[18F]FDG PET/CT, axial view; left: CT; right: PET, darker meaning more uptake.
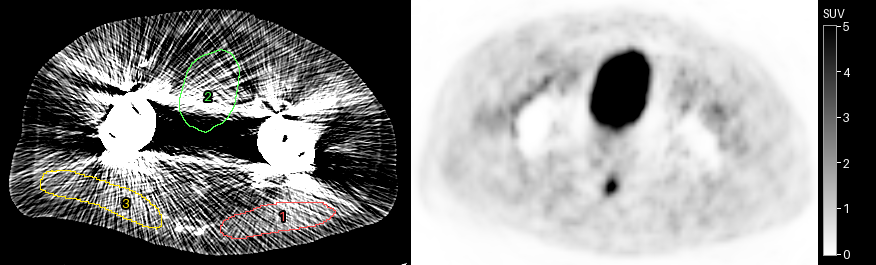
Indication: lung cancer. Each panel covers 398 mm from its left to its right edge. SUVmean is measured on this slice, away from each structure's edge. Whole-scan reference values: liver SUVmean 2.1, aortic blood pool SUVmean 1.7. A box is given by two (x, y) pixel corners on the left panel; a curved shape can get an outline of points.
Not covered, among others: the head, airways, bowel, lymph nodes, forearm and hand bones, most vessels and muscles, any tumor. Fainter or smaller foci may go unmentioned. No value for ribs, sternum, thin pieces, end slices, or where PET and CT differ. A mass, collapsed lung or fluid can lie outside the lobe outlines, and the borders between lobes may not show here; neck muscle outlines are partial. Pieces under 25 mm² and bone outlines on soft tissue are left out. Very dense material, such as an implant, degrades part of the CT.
The slice passes through the pelvis.
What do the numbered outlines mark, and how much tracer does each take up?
1: left gluteus maximus, SUVmean about 0.9
2: urinary bladder, peak over SUV 5, where the scale ends
3: right gluteus maximus, SUVmean about 0.9
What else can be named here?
Right external iliac or femoral artery: (139, 62)-(145, 66)
Left hip bone: (247, 93)-(315, 190); SUVmean about 0.8
Right hip bone: (100, 74)-(170, 175); SUVmean about 0.8
Coccyx or lowest sacrum: (173, 217)-(207, 235); SUVmean about 0.8
Left femur: (257, 117)-(314, 170); SUVmean about 0.3
Right femur: (98, 95)-(155, 150); SUVmean about 0.2
There is increased uptake outside the named organs at (196, 180)-(204, 192) (peak over SUV 5, where the scale ends).